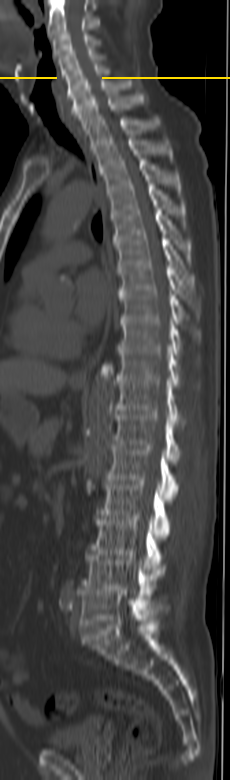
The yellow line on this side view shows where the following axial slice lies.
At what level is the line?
The line runs through the body of C5.
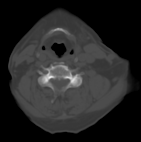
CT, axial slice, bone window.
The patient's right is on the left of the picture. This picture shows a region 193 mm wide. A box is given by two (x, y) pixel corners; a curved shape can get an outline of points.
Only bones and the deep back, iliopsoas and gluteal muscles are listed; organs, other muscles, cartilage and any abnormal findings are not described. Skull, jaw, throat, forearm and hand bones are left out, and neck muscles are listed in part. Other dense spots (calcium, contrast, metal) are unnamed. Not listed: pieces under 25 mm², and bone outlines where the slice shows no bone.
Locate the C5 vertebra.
At (38, 64)-(83, 89).
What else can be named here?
Left deep back muscles (part): (68, 91)-(84, 108)